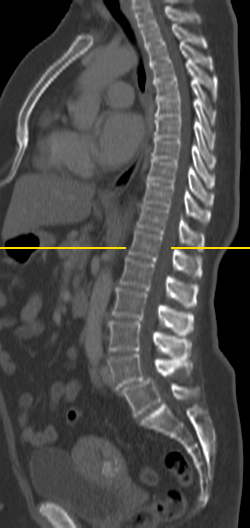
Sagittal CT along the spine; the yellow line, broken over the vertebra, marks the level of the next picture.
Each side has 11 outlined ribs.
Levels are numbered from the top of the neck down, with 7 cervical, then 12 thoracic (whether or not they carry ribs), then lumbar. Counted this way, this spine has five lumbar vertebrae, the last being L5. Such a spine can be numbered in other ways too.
The line crosses the T12 vertebral body.
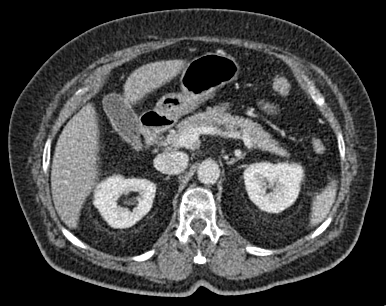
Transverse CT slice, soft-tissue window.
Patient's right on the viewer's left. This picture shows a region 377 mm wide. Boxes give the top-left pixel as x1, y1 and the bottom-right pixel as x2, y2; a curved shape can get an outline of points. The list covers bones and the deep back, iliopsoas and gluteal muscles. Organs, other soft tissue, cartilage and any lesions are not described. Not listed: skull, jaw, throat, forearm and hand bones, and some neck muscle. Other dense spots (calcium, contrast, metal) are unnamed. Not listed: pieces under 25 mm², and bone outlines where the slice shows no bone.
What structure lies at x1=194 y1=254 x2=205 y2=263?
Part of T11.
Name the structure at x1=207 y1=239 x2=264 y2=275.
Left deep back muscles.
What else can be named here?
Left 10th rib: x1=313 y1=218 x2=330 y2=235
Right 10th rib: x1=62 y1=227 x2=82 y2=246
Right deep back muscles: x1=134 y1=242 x2=192 y2=277
Right 9th rib: x1=43 y1=139 x2=50 y2=168
T12 vertebra: x1=175 y1=187 x2=225 y2=242
Left 9th rib: x1=337 y1=133 x2=344 y2=155
Left 11th rib: x1=247 y1=247 x2=272 y2=254
Right 11th rib: x1=133 y1=252 x2=153 y2=260